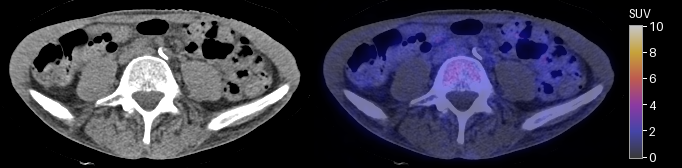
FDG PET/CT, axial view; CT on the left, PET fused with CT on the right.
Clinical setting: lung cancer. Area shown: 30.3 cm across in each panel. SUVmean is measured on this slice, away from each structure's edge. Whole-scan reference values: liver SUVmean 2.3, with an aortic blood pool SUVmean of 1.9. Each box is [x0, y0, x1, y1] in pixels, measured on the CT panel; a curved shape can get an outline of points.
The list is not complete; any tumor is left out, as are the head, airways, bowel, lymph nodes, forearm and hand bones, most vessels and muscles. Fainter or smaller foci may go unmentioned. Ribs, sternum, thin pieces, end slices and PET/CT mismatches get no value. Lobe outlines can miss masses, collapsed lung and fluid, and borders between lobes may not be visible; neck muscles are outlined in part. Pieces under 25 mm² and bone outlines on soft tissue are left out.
Level of the iliac crests.
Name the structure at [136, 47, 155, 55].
Left common iliac vein.
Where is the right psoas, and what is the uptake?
At [76, 56, 117, 100]; SUVmean 0.8.
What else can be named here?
Vertebra: outline 144,56 162,59 179,90 171,98 177,112 164,110 152,119 148,143 144,141 146,124 139,110 135,107 124,109 120,103 96,103 118,89 124,71 133,59; SUVmean 2.3
Left psoas: [180, 61, 222, 98]; SUVmean 0.8
Left ilium: outline 286,84 288,90 276,101 219,129 207,127 212,119 226,111 259,101; SUVmean 1.2
Right ilium: outline 29,90 37,91 62,105 71,113 71,120 53,115 32,97; SUVmean 1.1
Left deep back muscles: [155, 119, 203, 157]; SUVmean 0.7
Left common iliac artery: [158, 47, 172, 58]
Right common iliac artery: [135, 42, 142, 47]
Right common iliac vein: [120, 51, 131, 63]
Right deep back muscles: [87, 113, 142, 155]; SUVmean 0.7